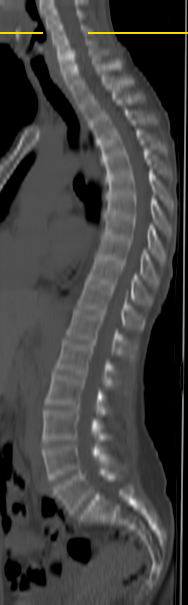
The yellow line on this side view shows where the following axial slice lies.
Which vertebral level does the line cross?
The line crosses the C4 vertebral body.
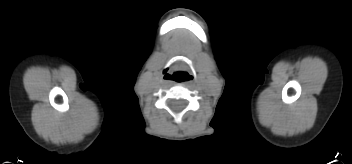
Axial CT, soft-tissue window.
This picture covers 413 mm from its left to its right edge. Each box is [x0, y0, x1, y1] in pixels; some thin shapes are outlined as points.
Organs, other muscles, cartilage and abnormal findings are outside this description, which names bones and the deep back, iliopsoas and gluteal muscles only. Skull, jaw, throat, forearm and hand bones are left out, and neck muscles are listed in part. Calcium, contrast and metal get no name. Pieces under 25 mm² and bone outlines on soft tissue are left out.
C4: [154, 87, 199, 122]. Left humerus at [282, 80, 300, 103]. The right humerus is at [49, 87, 67, 110].